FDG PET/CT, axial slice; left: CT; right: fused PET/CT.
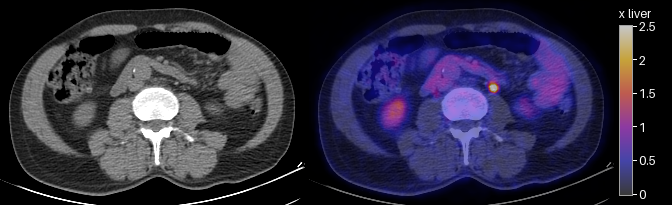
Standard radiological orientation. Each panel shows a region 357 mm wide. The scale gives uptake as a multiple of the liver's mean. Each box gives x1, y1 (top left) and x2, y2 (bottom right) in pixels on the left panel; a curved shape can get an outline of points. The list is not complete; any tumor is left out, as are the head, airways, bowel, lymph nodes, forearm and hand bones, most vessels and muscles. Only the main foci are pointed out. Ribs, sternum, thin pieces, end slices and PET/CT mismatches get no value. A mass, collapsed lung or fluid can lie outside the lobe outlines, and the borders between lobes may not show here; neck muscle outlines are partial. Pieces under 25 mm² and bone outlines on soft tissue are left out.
Abdomen.
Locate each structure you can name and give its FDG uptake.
Anatomy and uptake:
Right kidney: x1=74 y1=103 x2=95 y2=126; mean uptake 1.2 times the liver's
Aorta: x1=134 y1=66 x2=151 y2=80
Inferior vena cava: x1=129 y1=78 x2=141 y2=90
Left deep back muscles: x1=162 y1=140 x2=214 y2=176; mean uptake 0.3 times the liver's
Right deep back muscles: x1=102 y1=140 x2=152 y2=178; mean uptake 0.3 times the liver's
Left psoas: x1=180 y1=95 x2=201 y2=128; mean uptake 0.2 times the liver's
Right psoas: x1=107 y1=99 x2=131 y2=133; mean uptake 0.3 times the liver's
Vertebra: x1=133 y1=88 x2=178 y2=119 and outline 170,128 168,136 163,136 159,141 158,163 156,164 153,142 144,135 142,130 157,133 and x1=187 y1=136 x2=192 y2=140
There is also increased uptake at x1=181 y1=84 x2=187 y2=91 (peak over 2.5 x liver, where the scale ends), outside the named organs.